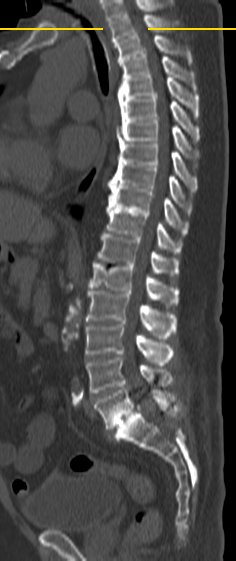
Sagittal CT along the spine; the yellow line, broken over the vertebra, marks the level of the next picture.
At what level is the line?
The line runs through the body of T2.
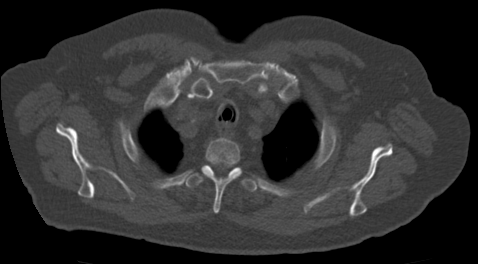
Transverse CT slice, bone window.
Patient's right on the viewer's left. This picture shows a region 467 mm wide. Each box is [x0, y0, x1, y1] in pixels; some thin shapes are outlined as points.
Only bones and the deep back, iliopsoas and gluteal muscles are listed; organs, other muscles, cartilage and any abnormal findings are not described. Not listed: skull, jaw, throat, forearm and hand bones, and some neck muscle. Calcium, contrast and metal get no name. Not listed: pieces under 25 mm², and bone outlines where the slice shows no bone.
T2 vertebra: [206, 137, 239, 164] and outline 201,170 213,174 217,179 240,171 239,175 223,188 217,212 214,212 215,194 217,193 215,182. The part of T3 is at [186, 173, 202, 186] and [241, 179, 256, 190] and [201, 165, 213, 173] and [229, 168, 240, 173]. The left 1st rib is at [278, 75, 299, 102]. The left 2nd rib is at [315, 123, 334, 169]. Left 3rd rib at [255, 177, 288, 195]. Right 1st rib at [144, 73, 179, 110]. Right 2nd rib: [121, 123, 137, 161]. Right 3rd rib: [157, 170, 192, 187]. The sternum is at [199, 60, 262, 83]. Left clavicle at [257, 81, 268, 92]. Right clavicle at [187, 76, 212, 98]. Left scapula: outline 388,143 392,147 391,154 378,161 374,174 361,191 365,211 349,214 352,193 339,189 305,209 310,201 331,190 328,189 338,187 339,183 350,187 366,171 374,148. The right scapula is at outline 59,123 76,131 83,156 92,165 114,172 129,189 130,195 103,169 91,169 87,173 94,186 92,197 78,193 81,173 73,159 69,141 56,131. The left deep back muscles are at [224, 183, 260, 210]. Right deep back muscles: [177, 180, 213, 209].